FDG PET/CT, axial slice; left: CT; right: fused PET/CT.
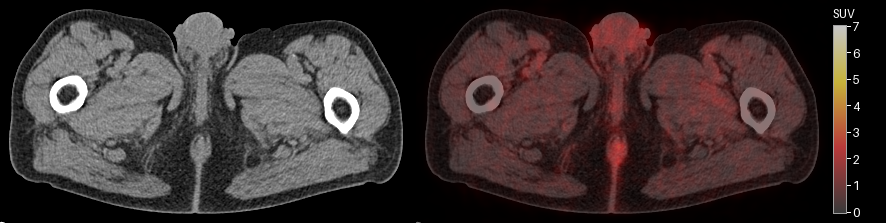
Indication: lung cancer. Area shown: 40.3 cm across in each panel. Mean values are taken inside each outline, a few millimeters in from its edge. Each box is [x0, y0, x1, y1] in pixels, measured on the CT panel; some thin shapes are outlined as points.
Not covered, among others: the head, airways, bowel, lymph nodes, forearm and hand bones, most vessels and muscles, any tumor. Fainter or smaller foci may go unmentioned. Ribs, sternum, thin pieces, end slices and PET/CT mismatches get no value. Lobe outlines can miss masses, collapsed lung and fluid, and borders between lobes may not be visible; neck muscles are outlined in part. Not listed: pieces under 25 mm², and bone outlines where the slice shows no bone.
Level of the upper thighs, below the pelvic bones.
Outlined structures:
- Left gluteus maximus: [231, 140, 369, 196]; SUVmean 0.6
- Right gluteus maximus: [39, 131, 164, 193]; SUVmean 0.5
- Left femur: [324, 87, 359, 133]; SUVmean 0.5
- Right femur: [49, 76, 87, 113]; SUVmean 0.4